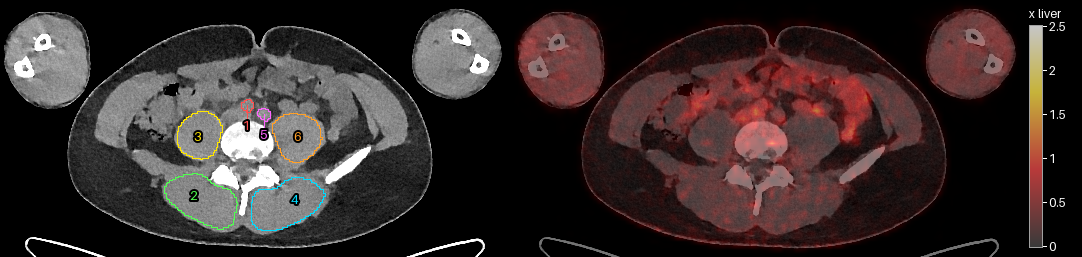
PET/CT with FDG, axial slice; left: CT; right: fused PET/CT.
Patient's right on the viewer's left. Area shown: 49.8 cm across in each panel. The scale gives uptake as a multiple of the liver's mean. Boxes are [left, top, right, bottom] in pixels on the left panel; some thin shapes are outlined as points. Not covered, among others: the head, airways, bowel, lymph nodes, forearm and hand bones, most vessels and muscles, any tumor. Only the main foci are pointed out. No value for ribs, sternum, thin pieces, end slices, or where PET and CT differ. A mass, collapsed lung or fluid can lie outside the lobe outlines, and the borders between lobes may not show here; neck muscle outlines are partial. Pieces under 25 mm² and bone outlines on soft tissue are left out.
Lower abdomen, at the iliac crests.
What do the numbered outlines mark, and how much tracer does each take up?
1: right common iliac artery
2: right deep back muscles, mean uptake 0.2 times the liver's
3: right psoas, mean uptake 0.2 times the liver's
4: left deep back muscles, mean uptake 0.2 times the liver's
5: left common iliac artery
6: left psoas, mean uptake 0.2 times the liver's
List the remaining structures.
Left ilium: outline 371,142 374,146 369,155 339,178 337,183 324,186 327,175
Vertebrae (parts of two levels): [221, 121, 274, 152] and [210, 165, 228, 180] and [258, 165, 278, 183] and [215, 173, 234, 184] and [252, 175, 272, 186] and [239, 187, 246, 213]